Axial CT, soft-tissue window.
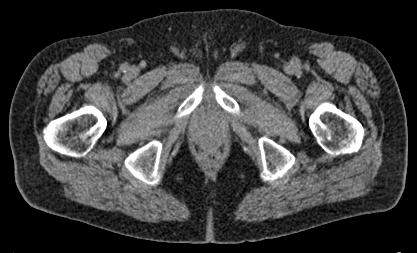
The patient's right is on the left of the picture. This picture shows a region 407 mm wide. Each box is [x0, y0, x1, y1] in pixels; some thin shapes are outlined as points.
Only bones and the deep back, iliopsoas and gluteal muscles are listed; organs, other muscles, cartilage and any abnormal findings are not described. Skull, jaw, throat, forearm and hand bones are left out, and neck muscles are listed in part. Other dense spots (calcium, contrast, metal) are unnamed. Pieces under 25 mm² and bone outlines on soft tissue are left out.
The slice passes through the pelvis.
Anatomy:
- Left ischium: [259, 136, 295, 180]
- Left pubic bone: [212, 84, 241, 117]
- Right ischium: [125, 141, 162, 184]
- Right pubic bone: [175, 85, 202, 120]
- Left femur: [309, 103, 364, 155]
- Right femur: [44, 106, 106, 156]
- Left gluteus maximus: [239, 154, 376, 221]
- Right gluteus maximus: [46, 158, 185, 220]
- Left iliopsoas: [309, 82, 331, 104]
- Right iliopsoas: [86, 84, 111, 107]